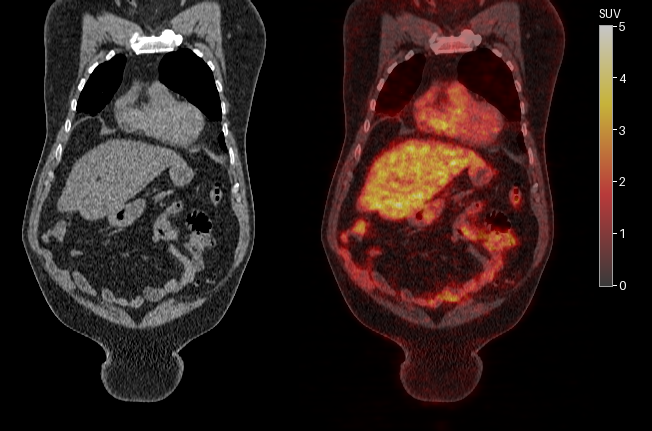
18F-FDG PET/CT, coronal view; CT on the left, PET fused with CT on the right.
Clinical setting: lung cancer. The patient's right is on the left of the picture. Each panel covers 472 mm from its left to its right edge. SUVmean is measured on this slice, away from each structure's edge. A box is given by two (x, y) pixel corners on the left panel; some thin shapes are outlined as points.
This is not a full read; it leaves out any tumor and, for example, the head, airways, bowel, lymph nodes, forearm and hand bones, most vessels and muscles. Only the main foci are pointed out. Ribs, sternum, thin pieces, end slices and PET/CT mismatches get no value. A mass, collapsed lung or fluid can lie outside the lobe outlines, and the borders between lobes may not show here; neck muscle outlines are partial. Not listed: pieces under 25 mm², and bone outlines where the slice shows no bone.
The plane lies in the front part of the trunk.
Structures:
Liver: (56, 139)-(184, 220)
Right middle lobe: (76, 97)-(110, 113)
Left upper lobe: (159, 51)-(221, 119) and (218, 133)-(224, 149); SUVmean 0.4, well below the liver
Right upper lobe: (79, 54)-(124, 100); SUVmean 0.4, well below the liver
Pancreas: (152, 191)-(168, 200)
Stomach: (107, 199)-(144, 226) and (169, 163)-(193, 186)
Myocardium: (166, 99)-(204, 140); SUVmean 1.5, below the liver
Right atrium: (113, 92)-(135, 130); SUVmean 1.9, below the liver
Left ventricle: (177, 107)-(199, 132); SUVmean 1.7, below the liver
Right ventricle: (134, 88)-(191, 145); SUVmean 2.2, below the liver
Pulmonary artery: (150, 81)-(165, 87)
Sternum: (133, 30)-(169, 51)
Right ribs: (106, 51)-(113, 59) and (88, 64)-(97, 72) and (78, 79)-(83, 89) and (71, 99)-(75, 110) and (65, 120)-(69, 130) and (56, 144)-(60, 158)
Left ribs: (176, 36)-(181, 44) and (194, 51)-(201, 57) and (208, 62)-(213, 70) and (215, 81)-(221, 91) and (221, 101)-(224, 111) and (223, 124)-(226, 134) and (229, 148)-(233, 162)